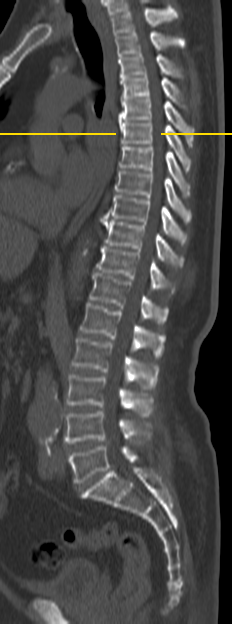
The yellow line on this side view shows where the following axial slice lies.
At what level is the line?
The slice is at T6.
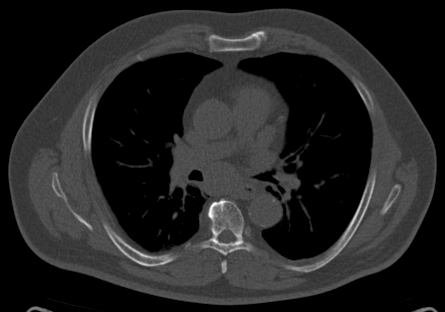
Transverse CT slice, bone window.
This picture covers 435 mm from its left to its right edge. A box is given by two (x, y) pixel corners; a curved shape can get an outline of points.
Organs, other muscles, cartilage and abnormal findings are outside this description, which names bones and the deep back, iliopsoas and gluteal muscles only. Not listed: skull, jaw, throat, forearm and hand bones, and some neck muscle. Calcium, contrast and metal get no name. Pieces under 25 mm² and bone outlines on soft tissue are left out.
The part of T5 is at (221, 259)-(226, 272). The T6 vertebra is at (193, 199)-(258, 255). Left 5th rib at (353, 77)-(374, 115). Left 6th rib: outline (372, 174) (374, 186) (368, 206) (345, 246) (317, 269) (308, 272) (287, 269) (286, 265) (305, 267) (314, 264) (332, 250) (349, 227) and (245, 228)-(250, 236). Right 5th rib: (82, 102)-(94, 153). Right 6th rib: outline (104, 225) (139, 253) (147, 256) (171, 254) (175, 258) (155, 266) (138, 263) (116, 246) and (185, 243)-(192, 250). The sternum is at (210, 34)-(258, 51). The left scapula is at (380, 185)-(400, 214). Right scapula at outline (54, 173) (57, 174) (59, 185) (70, 208) (92, 229) (80, 222) (64, 200) (55, 193) (52, 187). Left deep back muscles: (230, 253)-(272, 281). Right deep back muscles: (173, 251)-(218, 279).